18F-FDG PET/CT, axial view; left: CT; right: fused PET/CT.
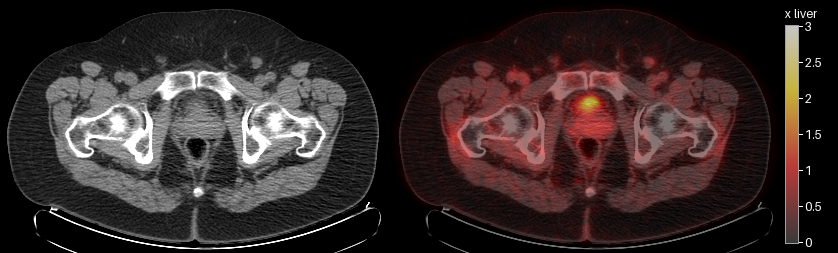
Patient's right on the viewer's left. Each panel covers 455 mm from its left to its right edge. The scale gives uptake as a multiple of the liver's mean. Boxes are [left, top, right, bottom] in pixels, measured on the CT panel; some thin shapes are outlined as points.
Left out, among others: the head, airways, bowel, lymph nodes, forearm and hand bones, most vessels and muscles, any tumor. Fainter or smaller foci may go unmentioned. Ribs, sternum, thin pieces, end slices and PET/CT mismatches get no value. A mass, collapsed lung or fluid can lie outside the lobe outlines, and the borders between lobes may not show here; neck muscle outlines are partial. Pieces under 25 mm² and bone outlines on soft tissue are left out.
The slice passes through the pelvis.
The urinary bladder is at [187, 98, 204, 108]. Left femoral artery at [266, 72, 275, 81]. Right femoral artery: [114, 72, 123, 81]. Left femoral vein: [254, 75, 266, 86]. Right femoral vein: [124, 73, 136, 84]. The left gluteus maximus is at [217, 157, 325, 211], mean uptake 0.3 times the liver's. The right gluteus maximus is at [64, 157, 177, 211], mean uptake 0.4 times the liver's. Left iliopsoas, [276, 77, 301, 110], mean uptake 0.4 times the liver's. Right iliopsoas, [91, 80, 117, 105], mean uptake 0.4 times the liver's. Left acetabulum and ischium, [242, 110, 270, 163], mean uptake 0.4 times the liver's. Left pubic bone, [197, 71, 235, 99], mean uptake 0.7 times the liver's. Right acetabulum and ischium, [123, 108, 152, 163], mean uptake 0.5 times the liver's. The right pubic bone is at [157, 72, 194, 99], mean uptake 0.6 times the liver's. The coccyx or lowest sacrum is at [194, 188, 202, 196]. Left femur [253, 101, 324, 156]: mean uptake 0.2 times the liver's. The right femur is at [66, 104, 140, 156], mean uptake 0.3 times the liver's.